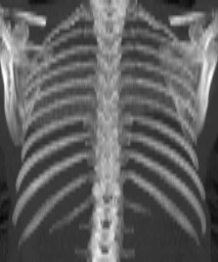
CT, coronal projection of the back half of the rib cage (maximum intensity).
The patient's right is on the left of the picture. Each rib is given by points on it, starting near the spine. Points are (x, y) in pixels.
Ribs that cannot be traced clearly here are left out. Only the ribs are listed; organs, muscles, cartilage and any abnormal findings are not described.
Right 1st rib: (79, 9)
Left 1st rib: (137, 7)
Right 2nd rib: (59, 28)
Left 2nd rib: (137, 18) (160, 24)
Right 3rd rib: (78, 31) (58, 41)
Left 3rd rib: (138, 32) (158, 37)
Right 4th rib: (79, 49) (58, 57)
Left 4th rib: (138, 48) (157, 53)
Right 5th rib: (79, 66) (58, 71)
Left 5th rib: (137, 66) (158, 70)
Right 6th rib: (78, 80) (57, 88) (37, 101)
Left 6th rib: (137, 80) (157, 86)
Right 7th rib: (78, 99) (57, 103) (36, 115)
Left 7th rib: (136, 99) (157, 106) (177, 118)
Right 8th rib: (77, 118) (56, 125) (36, 135)
Left 8th rib: (136, 120) (156, 125) (178, 138)
Right 9th rib: (77, 136) (57, 146) (36, 157)
Left 9th rib: (136, 136) (157, 147) (178, 159)
Right 10th rib: (78, 157) (57, 168) (37, 183)
Left 10th rib: (135, 157) (157, 168) (178, 184)
Right 11th rib: (78, 182) (57, 197) (35, 220)
Left 11th rib: (137, 178) (157, 195) (177, 214)
Right 12th rib: (78, 209) (57, 225)
Left 12th rib: (136, 207)